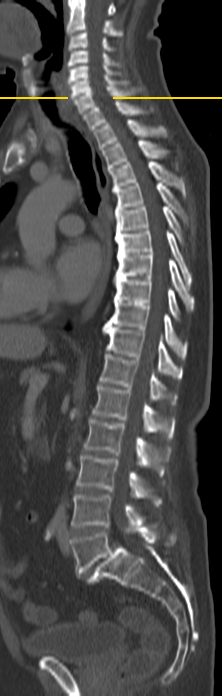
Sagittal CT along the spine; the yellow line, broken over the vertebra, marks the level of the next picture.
The line runs through the body of C7.
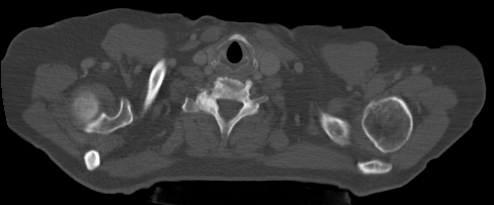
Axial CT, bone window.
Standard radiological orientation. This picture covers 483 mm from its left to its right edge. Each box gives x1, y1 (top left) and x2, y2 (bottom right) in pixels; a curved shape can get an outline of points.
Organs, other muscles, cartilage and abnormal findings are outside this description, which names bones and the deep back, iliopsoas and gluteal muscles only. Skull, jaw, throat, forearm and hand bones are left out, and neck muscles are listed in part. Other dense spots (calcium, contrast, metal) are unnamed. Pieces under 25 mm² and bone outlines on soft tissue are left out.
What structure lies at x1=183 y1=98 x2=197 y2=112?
Part of T1.
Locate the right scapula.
At x1=82 y1=98 x2=133 y2=134 and x1=83 y1=150 x2=99 y2=169.
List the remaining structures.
C7 vertebra: outline 219,83 234,90 245,87 249,99 267,96 256,112 241,117 223,138 214,114 198,107 200,91 195,87 205,88 210,94 211,88
Right humerus: x1=70 y1=89 x2=103 y2=127
Left scapula: x1=358 y1=158 x2=391 y2=173
Right clavicle: x1=141 y1=60 x2=165 y2=116
Left humerus: x1=361 y1=95 x2=412 y2=153
Left deep back muscles (part): x1=231 y1=121 x2=263 y2=154
Left clavicle: x1=321 y1=113 x2=352 y2=144
Right deep back muscles (part): x1=186 y1=116 x2=214 y2=150
Part of C6: x1=218 y1=78 x2=243 y2=84